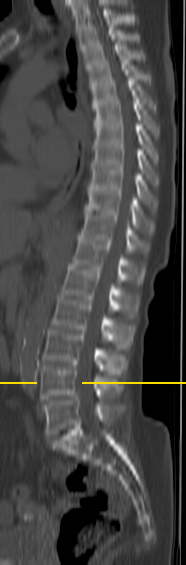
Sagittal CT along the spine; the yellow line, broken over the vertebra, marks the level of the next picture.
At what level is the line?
Level: L4.
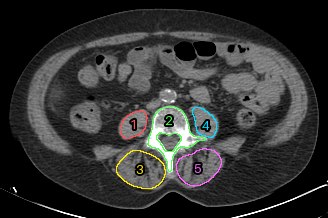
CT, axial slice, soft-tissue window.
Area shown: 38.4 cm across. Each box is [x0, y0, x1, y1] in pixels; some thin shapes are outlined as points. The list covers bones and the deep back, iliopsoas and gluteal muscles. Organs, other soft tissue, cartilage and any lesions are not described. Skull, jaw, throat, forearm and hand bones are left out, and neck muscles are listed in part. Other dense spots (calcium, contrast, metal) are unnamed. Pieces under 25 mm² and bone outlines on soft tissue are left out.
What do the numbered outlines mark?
1: right psoas
2: L4 vertebra
3: right deep back muscles
4: left psoas
5: left deep back muscles